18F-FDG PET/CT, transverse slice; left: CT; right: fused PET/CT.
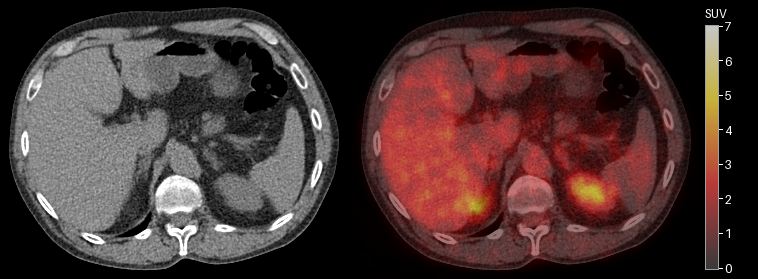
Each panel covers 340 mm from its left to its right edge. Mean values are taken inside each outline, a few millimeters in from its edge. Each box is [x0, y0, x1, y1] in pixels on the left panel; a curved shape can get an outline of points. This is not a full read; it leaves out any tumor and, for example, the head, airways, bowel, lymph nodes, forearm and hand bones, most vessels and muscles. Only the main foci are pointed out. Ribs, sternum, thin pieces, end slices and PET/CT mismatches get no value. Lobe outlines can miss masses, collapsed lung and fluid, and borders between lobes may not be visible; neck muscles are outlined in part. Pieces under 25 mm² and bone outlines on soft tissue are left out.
Abdomen.
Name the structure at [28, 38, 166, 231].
Liver, SUVmean 2.2 away from the focus.
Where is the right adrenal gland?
At [136, 152, 152, 177].
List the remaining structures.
Right ribs: [28, 80, 38, 94] and [27, 94, 35, 99] and [22, 131, 27, 154] and [38, 192, 57, 217] and [135, 229, 150, 238] and [81, 232, 103, 242]
Left ribs: [290, 63, 306, 88] and [312, 109, 320, 128] and [312, 160, 321, 186] and [270, 214, 292, 230] and [215, 224, 235, 231]
Right deep back muscles: [107, 235, 177, 259]; SUVmean 0.7
Spleen: [248, 107, 304, 211]; SUVmean 1.3
Pancreas: [202, 112, 224, 133]
Aorta: [170, 151, 195, 173]; SUVmean 2.0
Left adrenal gland: [204, 147, 221, 168]
Stomach: [139, 40, 238, 96]; SUVmean 1.2
Left deep back muscles: [190, 229, 261, 254]; SUVmean 0.8
Inferior vena cava: [141, 140, 158, 153]
Left kidney: [216, 174, 263, 211]; SUVmean 3.9
Right lower lobe: [131, 220, 147, 234]
Portal and splenic vein: [116, 120, 141, 131]
Vertebrae (parts of two levels): [156, 175, 198, 196] and [168, 226, 195, 254]
On PET there is increased uptake at [225, 185, 250, 201], in or next to the left kidney (peak SUV 5.0 in this picture).
A focus of increased uptake lies over the liver, at [115, 199, 130, 212]; peak SUV 5.7 in this picture.